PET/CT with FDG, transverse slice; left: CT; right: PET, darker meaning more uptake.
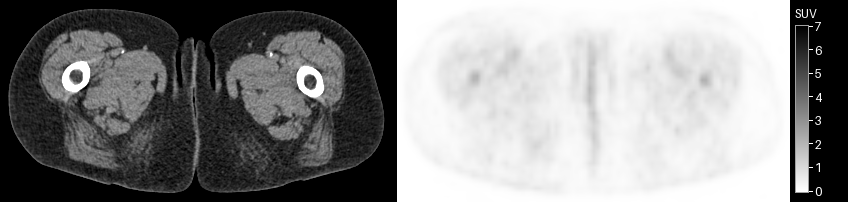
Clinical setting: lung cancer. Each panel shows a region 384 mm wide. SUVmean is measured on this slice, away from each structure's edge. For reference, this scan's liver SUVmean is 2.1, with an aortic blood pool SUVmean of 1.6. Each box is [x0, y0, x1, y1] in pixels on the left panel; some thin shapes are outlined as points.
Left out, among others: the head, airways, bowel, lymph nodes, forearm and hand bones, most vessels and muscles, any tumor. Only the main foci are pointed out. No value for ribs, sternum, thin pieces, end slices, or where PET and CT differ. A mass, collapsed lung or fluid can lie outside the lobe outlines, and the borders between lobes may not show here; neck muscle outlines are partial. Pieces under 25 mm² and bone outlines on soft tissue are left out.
Upper thighs.
| Structure | Location | Uptake |
|---|---|---|
| left gluteus maximus | [314, 133, 322, 146] | - |
| right gluteus maximus | [69, 121, 108, 162] | SUVmean about 0.5 |
| left femur | [296, 66, 323, 97] | SUVmean about 1.2 |
| right femur | [62, 61, 89, 92] | SUVmean about 1.2 |